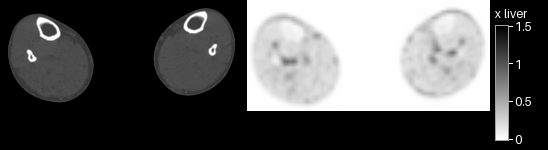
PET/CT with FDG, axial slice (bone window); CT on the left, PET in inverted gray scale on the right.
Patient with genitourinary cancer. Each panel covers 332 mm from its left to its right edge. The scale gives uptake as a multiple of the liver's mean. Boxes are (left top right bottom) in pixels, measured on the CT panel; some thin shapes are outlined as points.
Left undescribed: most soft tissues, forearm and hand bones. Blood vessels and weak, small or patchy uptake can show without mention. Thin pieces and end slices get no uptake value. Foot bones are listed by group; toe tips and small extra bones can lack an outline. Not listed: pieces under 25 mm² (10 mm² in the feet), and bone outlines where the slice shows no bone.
The slice passes through the lower legs.
| Structure | Location | Uptake |
|---|---|---|
| left fibula | (208 43 216 55) | - |
| right fibula | (27 49 36 62) | - |
| left tibia | (183 10 207 34) | about 0.1 x liver |
| right tibia | (36 16 60 41) | about 0.1 x liver |